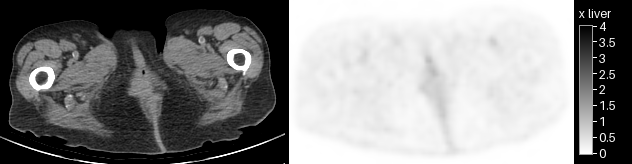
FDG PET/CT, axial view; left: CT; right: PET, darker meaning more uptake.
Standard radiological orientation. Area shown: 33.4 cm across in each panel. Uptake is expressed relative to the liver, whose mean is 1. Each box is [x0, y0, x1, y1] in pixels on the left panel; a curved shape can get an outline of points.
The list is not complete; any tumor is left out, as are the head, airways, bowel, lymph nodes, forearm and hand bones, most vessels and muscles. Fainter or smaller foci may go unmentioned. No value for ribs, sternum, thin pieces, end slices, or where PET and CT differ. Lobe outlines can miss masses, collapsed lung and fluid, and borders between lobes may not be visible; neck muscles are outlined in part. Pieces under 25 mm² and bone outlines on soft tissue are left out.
Upper thighs.
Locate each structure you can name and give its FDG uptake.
Outlined structures:
Left gluteus maximus: [206, 87, 242, 121]; mean uptake 0.3 times the liver's
Right gluteus maximus: [41, 102, 103, 132]; mean uptake 0.3 times the liver's
Left femur: [227, 48, 250, 71]; mean uptake 0.3 times the liver's
Right femur: [29, 66, 54, 90]; mean uptake 0.3 times the liver's